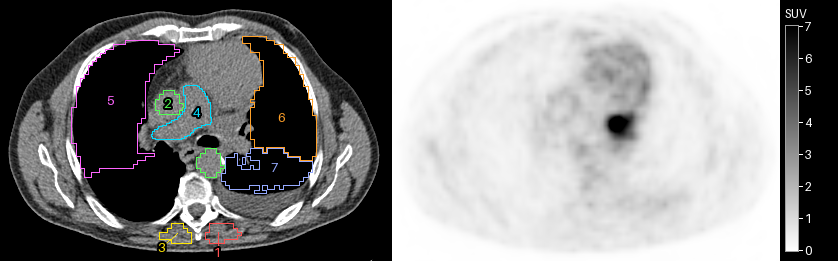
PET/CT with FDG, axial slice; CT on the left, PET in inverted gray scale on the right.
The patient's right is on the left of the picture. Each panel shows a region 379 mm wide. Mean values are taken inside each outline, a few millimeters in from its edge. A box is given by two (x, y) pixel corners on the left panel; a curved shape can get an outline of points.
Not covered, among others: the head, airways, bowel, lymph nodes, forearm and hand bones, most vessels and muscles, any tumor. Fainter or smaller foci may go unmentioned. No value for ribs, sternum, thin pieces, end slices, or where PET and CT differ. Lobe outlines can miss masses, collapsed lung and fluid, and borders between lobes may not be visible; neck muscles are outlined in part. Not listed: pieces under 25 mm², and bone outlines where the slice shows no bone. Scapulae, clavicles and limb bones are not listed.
Thoracic level.
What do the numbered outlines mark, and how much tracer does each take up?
1: left deep back muscles, SUVmean 0.8
2: aorta, SUVmean 1.4
3: right deep back muscles, SUVmean 0.8
4: pulmonary artery, SUVmean 1.3
5: right upper lobe, SUVmean 0.5
6: left upper lobe, SUVmean 0.5
7: left lower lobe, SUVmean 0.6
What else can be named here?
Right lower lobe: (88, 153)-(183, 222); SUVmean 0.5
Sternum: (178, 27)-(213, 41)
Vertebrae (parts of three levels): (202, 205)-(214, 219) and (180, 206)-(191, 221) and (183, 216)-(214, 232) and (195, 233)-(201, 239)
Right ribs: outline (109, 43) (111, 45) (88, 66) (74, 96) (75, 80) (81, 66) (91, 54) and (66, 140)-(80, 179) and outline (88, 197) (99, 203) (123, 226) (115, 227) (101, 219) (89, 204) and (155, 199)-(180, 223)
Left ribs: outline (279, 42) (296, 57) (302, 66) (316, 102) (318, 115) (314, 113) (299, 69) and (309, 151)-(321, 187) and (212, 198)-(236, 217) and (270, 202)-(301, 225)
Focal uptake in the chest, left of the midline, next to the left upper lobe, at (214, 108)-(246, 150): peak above SUV 7, the top of the scale. A focus of increased uptake lies in the chest, left of the midline, next to the left upper lobe, at (231, 75)-(257, 105); peak SUV 3.9 in this picture. Focal uptake in the chest, left of the midline, at (209, 67)-(228, 83): peak SUV 3.5 in this picture. A focus of increased uptake lies in the chest, left of the midline, next to the left upper lobe, at (225, 53)-(253, 66); peak SUV 3.1 in this picture. A focus of increased uptake lies in the chest, left of the midline, at (212, 49)-(220, 55); peak SUV 2.9 in this picture. There is a focus of increased uptake in the chest, left of the midline (peak SUV 2.9 in this picture), at (222, 93)-(232, 98).